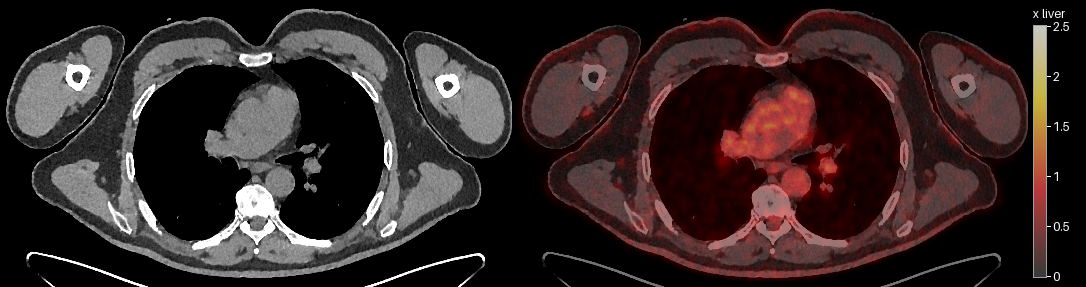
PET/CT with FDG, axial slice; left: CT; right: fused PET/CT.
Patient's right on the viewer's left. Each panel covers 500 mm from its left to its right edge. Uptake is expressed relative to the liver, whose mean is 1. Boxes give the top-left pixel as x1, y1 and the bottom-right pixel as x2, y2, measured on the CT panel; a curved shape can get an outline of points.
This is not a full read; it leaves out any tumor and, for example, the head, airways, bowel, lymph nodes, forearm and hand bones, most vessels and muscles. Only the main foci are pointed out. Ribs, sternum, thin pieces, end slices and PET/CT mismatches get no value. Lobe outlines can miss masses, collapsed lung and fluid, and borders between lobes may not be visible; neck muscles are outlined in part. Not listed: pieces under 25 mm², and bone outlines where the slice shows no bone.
Thoracic level.
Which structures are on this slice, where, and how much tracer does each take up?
Outlined structures:
- Left lower lobe: x1=281 y1=168 x2=381 y2=238; mean uptake 0.2 times the liver's
- Right lower lobe: x1=144 y1=165 x2=249 y2=239; mean uptake 0.2 times the liver's
- Left upper lobe: x1=273 y1=58 x2=383 y2=170; mean uptake 0.2 times the liver's
- Right upper lobe: x1=133 y1=65 x2=258 y2=195; mean uptake 0.2 times the liver's
- Aorta: x1=235 y1=98 x2=264 y2=129 and x1=265 y1=168 x2=294 y2=196; mean uptake 0.8 times the liver's
- Pulmonary artery: x1=215 y1=89 x2=297 y2=158 and x1=309 y1=160 x2=320 y2=173; mean uptake 0.8 times the liver's
- Left deep back muscles: x1=261 y1=234 x2=303 y2=256; mean uptake 0.3 times the liver's
- Right deep back muscles: x1=217 y1=234 x2=251 y2=255; mean uptake 0.3 times the liver's
- Left humerus: x1=436 y1=73 x2=460 y2=97; mean uptake 0.2 times the liver's
- Right humerus: x1=66 y1=64 x2=89 y2=89; mean uptake 0.1 times the liver's
- Left scapula: x1=382 y1=225 x2=393 y2=235
- Right scapula: x1=113 y1=213 x2=129 y2=232
- Sternum: x1=240 y1=53 x2=271 y2=65
- Vertebrae (parts of two levels): outline 255,185 269,193 272,204 270,204 266,196 252,190 244,194 244,207 239,209 235,200 236,194 240,193 244,188 254,187 and x1=264 y1=216 x2=274 y2=229 and x1=241 y1=221 x2=249 y2=229 and x1=242 y1=228 x2=271 y2=244
- Right ribs: x1=132 y1=86 x2=153 y2=121 and x1=126 y1=154 x2=134 y2=184 and x1=140 y1=202 x2=162 y2=235 and outline 236,211 240,214 241,219 220,243 204,248 201,245 195,247 197,243 208,240 228,227 234,220
- Left ribs: x1=354 y1=74 x2=377 y2=104 and x1=385 y1=142 x2=391 y2=170 and x1=363 y1=192 x2=382 y2=225 and outline 275,211 281,222 293,232 309,239 325,240 328,244 314,246 292,241 275,224 273,219